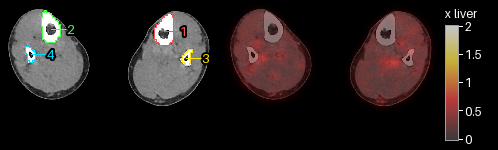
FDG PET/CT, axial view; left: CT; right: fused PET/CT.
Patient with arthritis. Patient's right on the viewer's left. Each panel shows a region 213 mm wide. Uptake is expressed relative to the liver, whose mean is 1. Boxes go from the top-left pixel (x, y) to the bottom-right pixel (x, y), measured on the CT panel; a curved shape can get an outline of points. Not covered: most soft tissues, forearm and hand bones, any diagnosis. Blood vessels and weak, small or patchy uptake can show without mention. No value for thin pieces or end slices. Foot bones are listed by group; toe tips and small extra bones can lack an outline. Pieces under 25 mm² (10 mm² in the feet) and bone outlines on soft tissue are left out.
Lower legs.
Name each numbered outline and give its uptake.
1: left tibia, mean uptake 0.1 times the liver's
2: right tibia, mean uptake 0.1 times the liver's
3: left fibula
4: right fibula